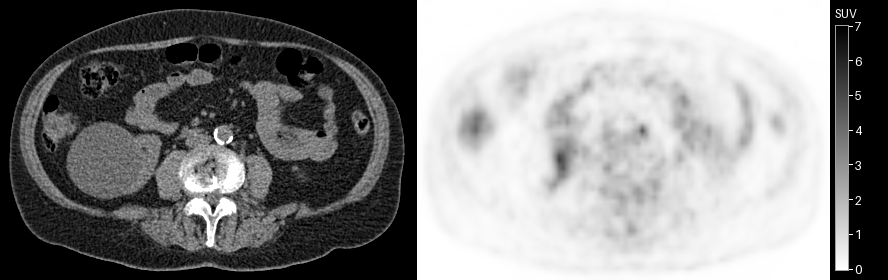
FDG PET/CT, axial slice; left: CT; right: PET, darker meaning more uptake.
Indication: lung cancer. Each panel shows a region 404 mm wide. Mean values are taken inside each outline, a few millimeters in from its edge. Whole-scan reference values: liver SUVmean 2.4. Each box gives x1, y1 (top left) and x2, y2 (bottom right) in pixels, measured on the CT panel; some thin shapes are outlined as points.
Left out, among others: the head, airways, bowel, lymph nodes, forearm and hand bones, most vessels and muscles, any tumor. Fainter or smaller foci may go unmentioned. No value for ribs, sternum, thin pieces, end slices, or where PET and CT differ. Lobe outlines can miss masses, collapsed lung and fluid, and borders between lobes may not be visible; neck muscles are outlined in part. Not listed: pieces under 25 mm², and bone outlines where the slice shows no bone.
Abdomen.
Outlined structures:
Right kidney: x1=81 y1=126 x2=160 y2=192; SUVmean about 1.7, below the liver
Aorta: x1=214 y1=124 x2=231 y2=143; SUVmean about 2.7, similar to the liver
Inferior vena cava: x1=186 y1=132 x2=210 y2=146; SUVmean about 1.9, below the liver
Left deep back muscles: x1=218 y1=212 x2=274 y2=249; SUVmean about 0.8
Right deep back muscles: x1=145 y1=212 x2=204 y2=248; SUVmean about 0.9
Left psoas: x1=248 y1=155 x2=270 y2=199; SUVmean about 0.9
Right psoas: x1=155 y1=152 x2=182 y2=197; SUVmean about 1.1
Vertebrae (parts of two levels): x1=206 y1=158 x2=244 y2=192 and x1=186 y1=183 x2=199 y2=191 and x1=185 y1=198 x2=202 y2=214 and x1=220 y1=198 x2=236 y2=211 and outline 201,201 208,204 212,213 220,203 227,204 231,212 217,220 213,245 210,246 206,245 208,224 205,218 192,212; SUVmean about 1.6
On PET there is increased uptake at x1=140 y1=153 x2=147 y2=170, in or next to the right kidney (peak SUV 5.2 in this picture).